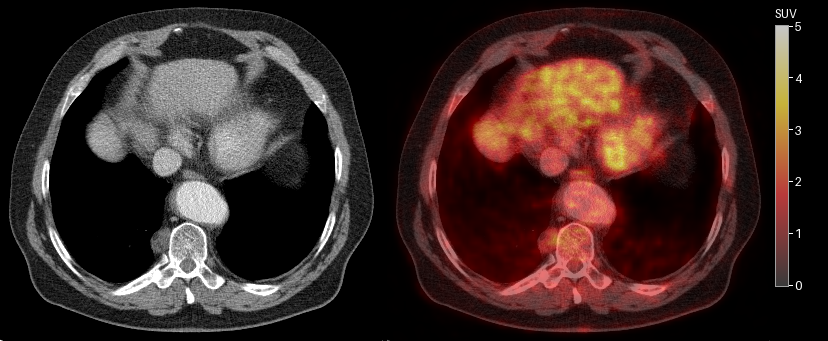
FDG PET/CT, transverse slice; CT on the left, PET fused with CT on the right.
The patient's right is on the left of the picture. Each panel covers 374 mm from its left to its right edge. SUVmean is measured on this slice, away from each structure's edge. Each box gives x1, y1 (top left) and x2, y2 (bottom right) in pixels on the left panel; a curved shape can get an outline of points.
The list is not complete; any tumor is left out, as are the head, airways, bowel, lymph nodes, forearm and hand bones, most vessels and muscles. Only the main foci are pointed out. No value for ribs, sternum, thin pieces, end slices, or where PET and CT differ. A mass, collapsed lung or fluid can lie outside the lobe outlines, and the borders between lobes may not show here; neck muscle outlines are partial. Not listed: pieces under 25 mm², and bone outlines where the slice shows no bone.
Level of the lung bases and upper abdomen.
Outlined structures:
- Liver: x1=149 y1=59 x2=236 y2=115 and x1=89 y1=116 x2=120 y2=158 and x1=123 y1=124 x2=154 y2=146; SUVmean 2.7
- Left lower lobe: x1=217 y1=138 x2=333 y2=278; SUVmean 0.4
- Right lower lobe: x1=49 y1=127 x2=170 y2=281; SUVmean 0.6
- Right middle lobe: outline 120,61 125,61 124,66 103,84 99,103 90,118 77,129 58,135 64,116 75,99 97,74; SUVmean 0.6
- Left upper lobe: x1=303 y1=105 x2=327 y2=138
- Myocardium: x1=208 y1=105 x2=276 y2=170; SUVmean 2.5
- Right atrium: x1=166 y1=125 x2=188 y2=149
- Right ventricle: x1=181 y1=94 x2=247 y2=126
- Aorta: x1=175 y1=181 x2=228 y2=224; SUVmean 1.8
- Inferior vena cava: x1=152 y1=148 x2=180 y2=175; SUVmean 1.6
- Left deep back muscles: x1=194 y1=282 x2=247 y2=307; SUVmean 0.9
- Right deep back muscles: x1=132 y1=282 x2=184 y2=309; SUVmean 0.9
- Vertebrae (parts of two levels): x1=155 y1=224 x2=220 y2=289 and x1=186 y1=288 x2=193 y2=303; SUVmean 1.9
- Right ribs: x1=61 y1=89 x2=79 y2=115 and x1=43 y1=162 x2=48 y2=195 and x1=51 y1=230 x2=80 y2=277 and outline 165,256 167,262 158,267 159,272 153,281 127,294 115,294 115,291 150,272 162,262
- Left ribs: x1=314 y1=94 x2=325 y2=110 and x1=335 y1=148 x2=341 y2=180 and x1=315 y1=214 x2=333 y2=255 and x1=241 y1=284 x2=277 y2=294